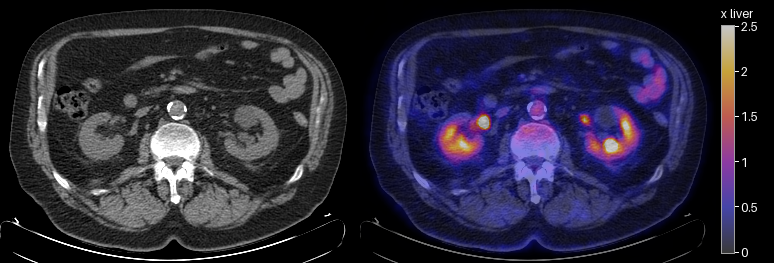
[18F]FDG PET/CT, axial slice; CT on the left, PET fused with CT on the right.
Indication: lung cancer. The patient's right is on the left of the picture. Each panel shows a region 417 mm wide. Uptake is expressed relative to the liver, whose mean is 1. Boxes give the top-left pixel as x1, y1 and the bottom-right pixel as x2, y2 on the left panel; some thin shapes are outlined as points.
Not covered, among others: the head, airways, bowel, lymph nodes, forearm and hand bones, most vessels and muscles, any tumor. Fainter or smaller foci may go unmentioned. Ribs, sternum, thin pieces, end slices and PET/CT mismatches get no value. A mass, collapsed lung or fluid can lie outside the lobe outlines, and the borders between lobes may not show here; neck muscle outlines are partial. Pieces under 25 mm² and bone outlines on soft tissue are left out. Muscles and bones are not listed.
The slice passes through the abdomen.
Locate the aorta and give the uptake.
At x1=167 y1=100 x2=186 y2=117; mean uptake 1.0 times the liver's.
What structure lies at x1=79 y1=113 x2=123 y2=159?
Right kidney, mean uptake 1.7 times the liver's.
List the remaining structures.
Inferior vena cava: x1=137 y1=108 x2=148 y2=116
Pancreas: x1=146 y1=86 x2=166 y2=94
Left kidney: x1=224 y1=105 x2=278 y2=159; mean uptake 1.4 times the liver's
On PET there is increased uptake at x1=244 y1=139 x2=258 y2=152 and x1=262 y1=120 x2=269 y2=136, in or next to the left kidney (highest among them: peak over 2.5 x liver, where the scale ends). On PET there is increased uptake at x1=87 y1=129 x2=92 y2=137, x1=98 y1=138 x2=109 y2=149 and x1=118 y1=115 x2=128 y2=128, in or next to the right kidney (highest among them: peak over 2.5 x liver, where the scale ends).